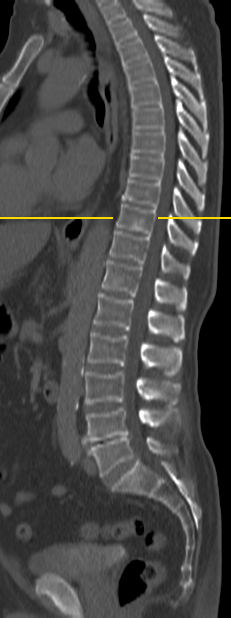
Sagittal CT along the spine; the yellow line, broken over the vertebra, marks the level of the next picture.
The slice is at T10.
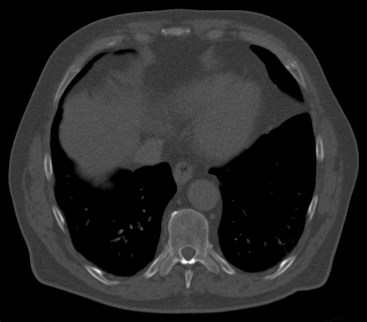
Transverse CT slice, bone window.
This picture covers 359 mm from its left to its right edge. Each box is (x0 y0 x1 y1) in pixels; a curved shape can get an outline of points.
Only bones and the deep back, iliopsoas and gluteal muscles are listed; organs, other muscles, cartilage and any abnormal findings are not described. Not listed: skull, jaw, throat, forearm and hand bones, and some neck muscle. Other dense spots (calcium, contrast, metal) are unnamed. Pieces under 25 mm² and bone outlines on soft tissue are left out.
Labeled structures:
Part of T9: (185 269 193 286)
T10 vertebra: (160 209 218 274)
Left 6th rib: (287 62 305 88)
Left 7th rib: (316 136 322 160)
Left 8th rib: (308 196 316 220)
Left 9th rib: (263 257 293 279)
Left 10th rib: (208 245 234 273)
Right 6th rib: (54 66 79 103)
Right 7th rib: (45 155 51 180)
Right 8th rib: (52 207 64 231)
Right 9th rib: (86 266 119 285)
Right 10th rib: (144 246 168 277)
Left deep back muscles: (192 270 247 294)
Right deep back muscles: (131 270 182 296)